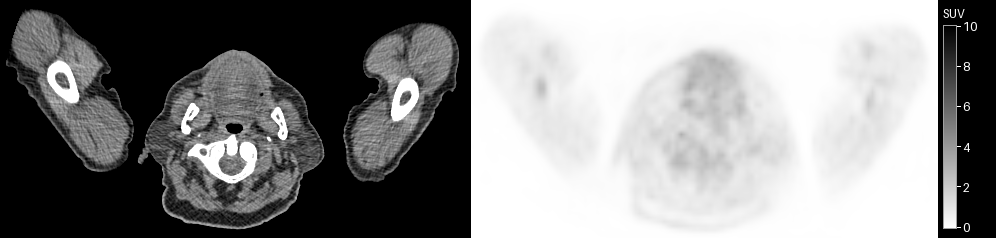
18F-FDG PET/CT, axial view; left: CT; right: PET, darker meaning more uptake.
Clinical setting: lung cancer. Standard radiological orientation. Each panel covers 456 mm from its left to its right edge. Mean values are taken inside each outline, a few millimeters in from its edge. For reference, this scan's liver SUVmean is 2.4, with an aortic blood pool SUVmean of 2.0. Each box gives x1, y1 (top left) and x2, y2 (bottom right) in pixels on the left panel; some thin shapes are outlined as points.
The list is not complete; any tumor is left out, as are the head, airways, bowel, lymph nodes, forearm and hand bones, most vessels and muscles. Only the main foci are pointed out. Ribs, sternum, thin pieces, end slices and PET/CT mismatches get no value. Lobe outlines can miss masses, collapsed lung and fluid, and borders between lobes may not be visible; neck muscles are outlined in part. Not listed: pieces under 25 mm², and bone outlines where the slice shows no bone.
Level of the upper cervical spine.
Left humerus x1=391 y1=77 x2=417 y2=121: SUVmean about 1.2. Right humerus, x1=47 y1=60 x2=78 y2=103, SUVmean about 1.4. The cervical vertebrae (parts of two levels) are at outline 231,136 234,136 234,141 222,143 223,152 217,159 217,167 226,176 236,176 248,166 240,153 241,143 248,142 256,148 253,169 237,181 218,178 202,159 188,155 197,143 207,147 and x1=228 y1=142 x2=236 y2=153, SUVmean about 2.2.